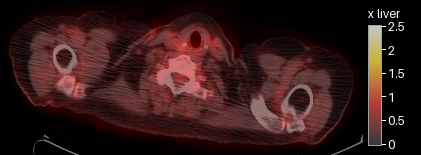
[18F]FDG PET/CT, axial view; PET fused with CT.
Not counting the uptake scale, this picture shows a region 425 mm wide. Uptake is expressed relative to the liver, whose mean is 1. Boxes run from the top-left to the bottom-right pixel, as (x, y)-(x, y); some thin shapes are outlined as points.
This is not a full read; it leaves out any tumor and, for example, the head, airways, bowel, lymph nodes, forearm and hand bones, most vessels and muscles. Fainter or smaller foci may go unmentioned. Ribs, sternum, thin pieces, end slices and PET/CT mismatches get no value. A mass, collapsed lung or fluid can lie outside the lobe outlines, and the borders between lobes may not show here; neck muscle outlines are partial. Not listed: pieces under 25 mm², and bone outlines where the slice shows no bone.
Level of the thoracic inlet.
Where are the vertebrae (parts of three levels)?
At (169, 55)-(200, 67) and (157, 64)-(204, 94) and (150, 75)-(162, 83) and (184, 84)-(210, 97).
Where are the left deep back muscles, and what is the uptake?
At (177, 95)-(200, 115); mean uptake 0.4 times the liver's.
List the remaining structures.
Left humerus: (282, 84)-(312, 119); mean uptake 0.2 times the liver's
Right deep back muscles: (148, 83)-(167, 108); mean uptake 0.4 times the liver's
Right clavicle: (74, 85)-(83, 95)
Left clavicle: (252, 97)-(283, 130); mean uptake 0.2 times the liver's
Right scapula: (58, 77)-(73, 93)
Left scapula: (283, 117)-(303, 131)
Right humerus: (53, 44)-(76, 77); mean uptake 0.2 times the liver's